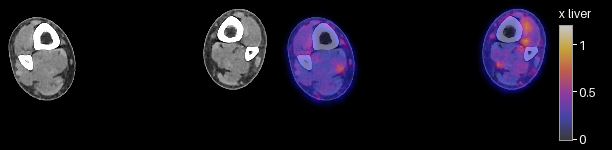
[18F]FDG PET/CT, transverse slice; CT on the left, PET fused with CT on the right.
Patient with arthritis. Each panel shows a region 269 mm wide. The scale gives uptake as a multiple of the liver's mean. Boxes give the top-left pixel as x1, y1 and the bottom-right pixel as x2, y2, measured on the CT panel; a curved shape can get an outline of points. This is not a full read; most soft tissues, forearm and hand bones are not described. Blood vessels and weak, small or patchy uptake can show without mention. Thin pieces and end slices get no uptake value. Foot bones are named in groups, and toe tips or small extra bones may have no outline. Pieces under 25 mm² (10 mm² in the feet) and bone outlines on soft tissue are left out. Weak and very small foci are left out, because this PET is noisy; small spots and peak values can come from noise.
Lower legs.
[{"structure": "left fibula", "location": "x1=245 y1=47 x2=258 y2=59"}, {"structure": "right fibula", "location": "x1=19 y1=54 x2=32 y2=69"}, {"structure": "left tibia", "location": "x1=217 y1=16 x2=244 y2=43", "uptake": "mean uptake 0.1 times the liver's"}, {"structure": "right tibia", "location": "x1=33 y1=22 x2=60 y2=50", "uptake": "mean uptake 0.1 times the liver's"}]